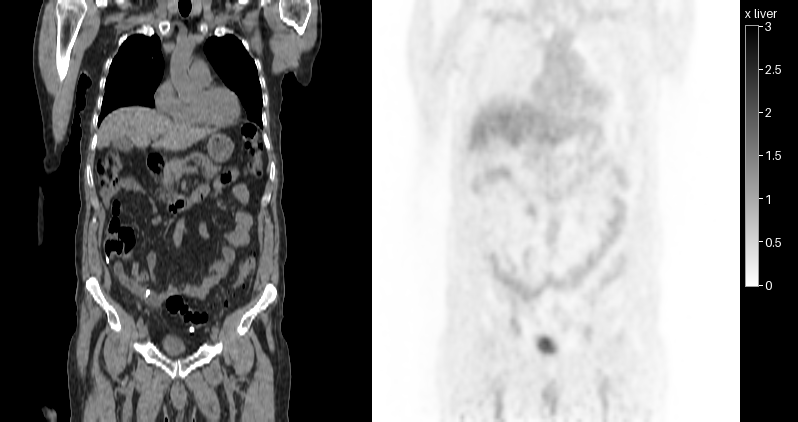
FDG PET/CT, coronal view; left: CT; right: PET, darker meaning more uptake.
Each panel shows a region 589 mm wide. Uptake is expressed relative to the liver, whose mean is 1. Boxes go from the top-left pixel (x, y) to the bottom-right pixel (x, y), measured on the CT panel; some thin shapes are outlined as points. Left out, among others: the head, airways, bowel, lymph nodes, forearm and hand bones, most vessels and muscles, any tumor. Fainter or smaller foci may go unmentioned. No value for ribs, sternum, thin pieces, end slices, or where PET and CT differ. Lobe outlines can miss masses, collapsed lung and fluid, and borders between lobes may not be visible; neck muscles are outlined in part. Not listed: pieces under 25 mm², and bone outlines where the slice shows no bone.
The plane lies in the front part of the trunk.
Anatomy and uptake:
Urinary bladder: (163, 334) to (184, 355); peak uptake 2.0 times the liver's mean
Gallbladder: (111, 138) to (132, 149); mean uptake 0.6 times the liver's
Liver: (97, 106) to (213, 149); mean uptake on this slice 1.0 times the whole liver's mean
Right lower lobe: (98, 119) to (101, 124)
Right middle lobe: (99, 84) to (157, 118); mean uptake 0.4 times the liver's
Left upper lobe: (205, 34) to (261, 127); mean uptake 0.2 times the liver's
Right upper lobe: (105, 34) to (163, 87); mean uptake 0.2 times the liver's
Pancreas: outline (194, 153) (201, 153) (202, 156) (206, 156) (209, 162) (213, 166) (217, 166) (220, 171) (214, 174) (213, 177) (205, 177) (202, 174) (202, 166) (196, 165) (196, 159) (188, 158) (185, 168) (180, 168) (177, 174) (174, 175) (172, 190) (175, 196) (172, 196) (171, 199) (162, 199) (161, 194) (164, 190) (162, 183) (163, 172) (169, 159) (185, 159) (186, 156) (193, 156); mean uptake 0.5 times the liver's
Stomach: (207, 134) to (234, 162); mean uptake 0.4 times the liver's
Left thyroid lobe: (191, 0) to (201, 15); mean uptake 0.3 times the liver's
Right thyroid lobe: (168, 0) to (178, 15); mean uptake 0.5 times the liver's
Myocardium: outline (205, 88) (228, 88) (229, 91) (233, 91) (236, 94) (240, 109) (237, 121) (227, 124) (226, 127) (216, 127) (215, 124) (205, 124) (204, 121) (199, 121) (192, 103) (199, 103) (202, 112) (213, 122) (228, 122) (235, 112) (235, 103) (228, 93) (210, 93) (209, 96) (205, 96) (203, 93); mean uptake 0.5 times the liver's
Right atrium: (153, 81) to (180, 115); mean uptake 0.7 times the liver's
Left ventricle: (195, 94) to (234, 121); mean uptake 0.5 times the liver's
Right ventricle: (173, 103) to (198, 124); mean uptake 0.7 times the liver's
Aorta: (171, 41) to (197, 99) and (173, 219) to (184, 246); mean uptake 0.7 times the liver's
Left external iliac or femoral artery: (212, 325) to (217, 333)
Right external iliac artery: (137, 319) to (142, 327)
Left external iliac or femoral vein: (210, 331) to (217, 340)
Right external iliac or femoral vein: (139, 328) to (146, 340)
Portal and splenic vein: (178, 169) to (198, 174) and (152, 138) to (157, 140)
Pulmonary artery: (189, 59) to (209, 83); mean uptake 0.7 times the liver's
Left iliopsoas: outline (255, 297) (259, 297) (258, 302) (239, 319) (235, 328) (240, 346) (243, 350) (248, 350) (252, 356) (248, 374) (237, 374) (220, 331) (227, 316) (234, 313) (235, 309) (241, 309) (242, 306) (245, 306) (250, 300) (254, 300); mean uptake 0.2 times the liver's
Right iliopsoas: outline (108, 300) (113, 300) (114, 303) (121, 306) (124, 312) (135, 322) (137, 328) (136, 337) (133, 337) (125, 347) (125, 365) (120, 374) (110, 374) (106, 368) (106, 356) (115, 356) (116, 353) (123, 353) (125, 349) (121, 337) (119, 316) (115, 309) (108, 305); mean uptake 0.3 times the liver's
Left pubic bone: outline (217, 344) (221, 344) (220, 352) (212, 355) (208, 362) (196, 365) (184, 377) (180, 377) (178, 363) (182, 363) (183, 359) (188, 359) (189, 356) (195, 356) (200, 347) (216, 347); mean uptake 0.3 times the liver's
Left ilium: outline (267, 284) (272, 284) (272, 287) (275, 288) (274, 299) (265, 308) (259, 309) (259, 312) (253, 316) (249, 327) (244, 333) (238, 333) (243, 316) (260, 302); mean uptake 0.2 times the liver's
Right pubic bone: outline (135, 344) (139, 344) (140, 347) (152, 344) (161, 356) (165, 356) (166, 359) (171, 359) (172, 363) (176, 363) (174, 377) (168, 374) (160, 365) (155, 365) (154, 362) (147, 362) (143, 353) (136, 349); mean uptake 0.3 times the liver's
Right ilium: outline (89, 278) (95, 278) (103, 299) (108, 306) (112, 306) (114, 309) (118, 319) (118, 330) (114, 330) (111, 327) (106, 309) (99, 302) (96, 302) (92, 294) (87, 290); mean uptake 0.2 times the liver's
Left clavicle: (202, 25) to (206, 30) and (240, 0) to (245, 2)
Right clavicle: (159, 22) to (168, 33)
Left humerus: (279, 0) to (311, 33); mean uptake 0.2 times the liver's
Right humerus: (56, 0) to (86, 80); mean uptake 0.2 times the liver's
Left scapula: (262, 0) to (268, 2)
Right scapula: (96, 0) to (106, 5)
Right ribs: (138, 28) to (143, 33) and (119, 34) to (126, 46) and (106, 59) to (110, 68) and (100, 78) to (105, 87) and (98, 97) to (101, 108) and (94, 116) to (96, 124) and (92, 134) to (96, 149) and (87, 166) to (91, 183)
Left ribs: (224, 28) to (231, 33) and (243, 41) to (248, 49) and (255, 59) to (259, 68) and (260, 78) to (264, 87) and (262, 94) to (266, 105) and (262, 113) to (266, 124) and (264, 134) to (269, 149) and (271, 163) to (274, 180) and (268, 194) to (270, 199)